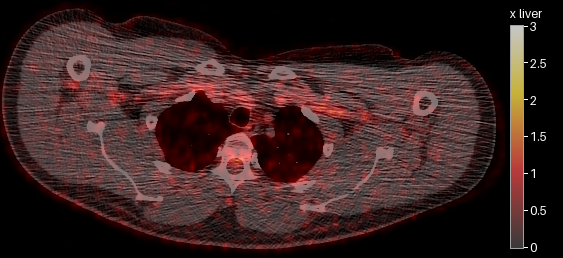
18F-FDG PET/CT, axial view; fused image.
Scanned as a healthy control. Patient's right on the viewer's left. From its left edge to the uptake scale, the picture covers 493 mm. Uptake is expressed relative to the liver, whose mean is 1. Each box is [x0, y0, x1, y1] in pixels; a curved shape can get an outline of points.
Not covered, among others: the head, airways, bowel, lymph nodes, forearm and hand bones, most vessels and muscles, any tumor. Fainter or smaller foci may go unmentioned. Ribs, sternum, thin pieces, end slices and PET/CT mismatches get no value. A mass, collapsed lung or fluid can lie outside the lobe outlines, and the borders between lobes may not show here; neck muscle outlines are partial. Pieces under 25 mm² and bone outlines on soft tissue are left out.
The slice passes through the chest.
The left upper lobe is at [252, 107, 320, 180], mean uptake 0.3 times the liver's. Right upper lobe, [158, 93, 238, 169], mean uptake 0.2 times the liver's. Left deep back muscles [237, 181, 267, 207]: mean uptake 0.3 times the liver's. Right deep back muscles, [195, 176, 228, 204], mean uptake 0.3 times the liver's. Left clavicle [269, 66, 295, 79]: mean uptake 0.2 times the liver's. The right clavicle is at [195, 60, 224, 74], mean uptake 0.3 times the liver's. Left humerus, [412, 90, 437, 115], mean uptake 0.3 times the liver's. Right humerus [66, 55, 90, 81]: mean uptake 0.2 times the liver's. The left scapula is at outline 379,146 392,147 392,156 389,159 380,158 370,176 352,192 348,192 353,191 354,189 351,188 354,188 369,173 and [301, 194, 348, 211]. Right scapula at outline 89,121 103,123 102,141 107,156 130,177 138,190 147,196 160,196 161,199 136,197 128,179 104,157 99,136 87,128. The vertebrae (parts of two levels) are at [226, 133, 251, 147] and [211, 147, 257, 190]. Right ribs at [175, 91, 193, 101] and [146, 117, 156, 130] and [155, 162, 171, 173]. Left ribs: [301, 108, 317, 121] and [323, 145, 331, 156] and [252, 154, 259, 167] and [291, 182, 313, 192].